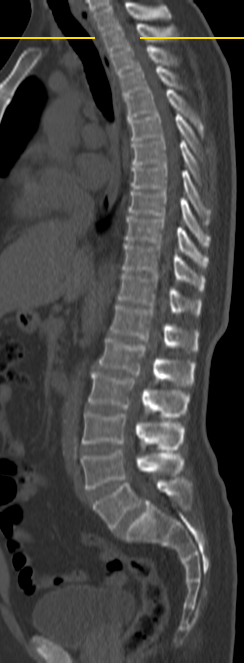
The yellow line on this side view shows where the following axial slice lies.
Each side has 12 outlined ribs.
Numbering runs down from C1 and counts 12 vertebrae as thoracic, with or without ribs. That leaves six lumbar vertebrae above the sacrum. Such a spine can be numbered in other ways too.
The line crosses the T2 vertebral body.
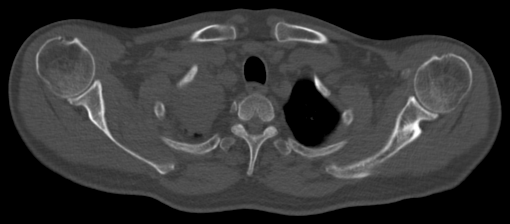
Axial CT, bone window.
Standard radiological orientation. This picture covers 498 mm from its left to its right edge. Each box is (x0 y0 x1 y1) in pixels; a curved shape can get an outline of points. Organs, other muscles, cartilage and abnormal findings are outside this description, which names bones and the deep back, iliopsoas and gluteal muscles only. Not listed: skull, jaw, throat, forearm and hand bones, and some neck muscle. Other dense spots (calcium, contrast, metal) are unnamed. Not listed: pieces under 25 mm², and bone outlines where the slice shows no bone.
T2 vertebra at (238 94 274 120) and outline 233,126 245,129 252,135 275,129 277,131 260,144 251,174 247,173 250,162 249,144 243,137 233,133. Part of T3 at (275 140 289 154) and (219 137 234 148) and (266 126 274 130). Left 1st rib at (315 77 329 96). Left 2nd rib: (343 109 352 125). Left 3rd rib at (287 139 346 156). Right 1st rib at (178 66 197 87). The right 2nd rib is at (155 101 164 119). Right 3rd rib: (162 135 220 153). Left clavicle at (274 22 328 43). Right clavicle: (189 25 235 41). Left humerus: (413 53 471 113). The right humerus is at (36 36 95 98). Left scapula at outline 410,94 425,108 438,114 419,123 422,130 419,138 370,174 340,178 328,171 331,164 338,162 339,166 344,166 378,151 and (403 69 411 76). Right scapula: outline 94,79 101,84 105,115 113,136 147,159 170,161 173,164 170,170 160,173 125,152 89,120 83,106 68,101 84,91. Left deep back muscles at (259 144 289 176). Right deep back muscles at (216 141 246 171).